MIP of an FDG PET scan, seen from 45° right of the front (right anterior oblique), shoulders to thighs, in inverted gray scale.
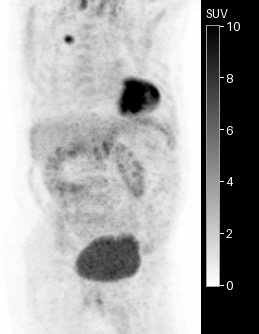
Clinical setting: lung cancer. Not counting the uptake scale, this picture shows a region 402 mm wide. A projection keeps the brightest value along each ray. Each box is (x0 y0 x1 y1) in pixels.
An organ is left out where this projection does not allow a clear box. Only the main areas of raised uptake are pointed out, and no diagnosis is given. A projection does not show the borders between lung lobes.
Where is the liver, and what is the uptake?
At (30 107 141 169); around SUV 2.7 as projected.
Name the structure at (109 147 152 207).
Left kidney, SUV up to 5.4 here.
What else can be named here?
Bladder: (71 233 142 286); SUV up to 8.6 here
Heart: (88 71 166 124); peak above the display maximum of SUV 10
There is a focus of increased uptake in the right lung field, in or next to the upper lobe of the right lung (SUV up to 9.8 here), at (62 33 75 45). A focus of increased uptake lies in the lower neck, right of the midline, at (76 0 88 11); SUV up to 7.4 here. An area of increased uptake lies over the aorta, covering (91 127 114 160); SUV up to 7.2 here. An area of increased uptake lies over the liver, covering (47 147 78 171); SUV up to 6.4 here. A focus of increased uptake lies over the gallbladder, at (69 141 91 153); SUV up to 5.7 here. Focal uptake over the right lobe of the thyroid, at (94 0 112 18): SUV up to 5.6 here.
Further areas of uptake project over the abdomen or pelvis at (66 183 84 195) and (53 180 67 196); brightest of these: SUV up to 5.9 here.